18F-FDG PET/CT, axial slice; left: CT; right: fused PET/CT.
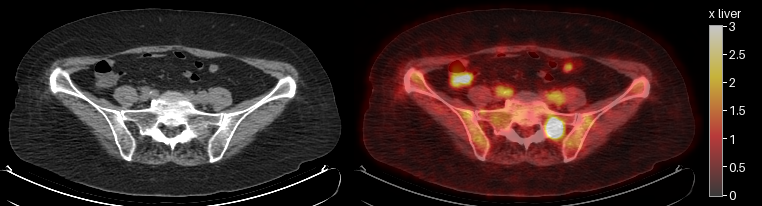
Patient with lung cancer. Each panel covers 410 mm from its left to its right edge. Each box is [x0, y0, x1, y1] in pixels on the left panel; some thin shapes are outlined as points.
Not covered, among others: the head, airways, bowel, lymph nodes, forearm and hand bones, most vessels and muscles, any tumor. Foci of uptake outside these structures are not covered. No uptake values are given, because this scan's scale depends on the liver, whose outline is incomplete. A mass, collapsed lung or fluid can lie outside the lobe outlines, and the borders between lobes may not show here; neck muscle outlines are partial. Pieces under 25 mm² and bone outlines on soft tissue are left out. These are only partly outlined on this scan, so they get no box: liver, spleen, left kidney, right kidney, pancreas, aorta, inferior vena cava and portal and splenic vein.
Pelvis.
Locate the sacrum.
At [121, 99, 222, 148].
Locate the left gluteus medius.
At [233, 98, 287, 144].
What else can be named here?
Right iliac artery: [141, 87, 149, 92]
Left iliac vein: [187, 92, 204, 103]
Left iliopsoas: [206, 88, 257, 111]
Right iliac vein: [139, 93, 149, 101]
Left deep back muscles: [175, 146, 203, 165]
Left gluteus maximus: [230, 145, 246, 154]
Left iliac artery: [200, 92, 206, 99]
Right deep back muscles: [136, 144, 167, 164]
Right gluteus medius: outline 59,94 68,95 95,111 108,125 112,137 105,138 83,122 58,99
Right psoas: [114, 86, 137, 105]
Right ilium: outline 56,68 63,70 72,85 85,97 103,108 119,112 134,141 129,160 120,153 112,129 101,112 82,98 52,90 50,76
Left ilium: outline 288,76 294,82 293,95 274,99 247,114 237,124 221,157 210,161 209,141 220,128 223,115 243,111 259,102 280,80
Right iliacus: [84, 92, 117, 108]
Right gluteus maximus: [97, 138, 115, 155]